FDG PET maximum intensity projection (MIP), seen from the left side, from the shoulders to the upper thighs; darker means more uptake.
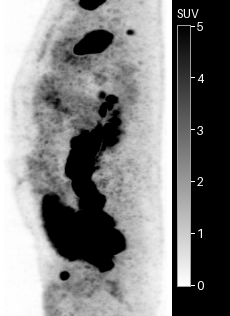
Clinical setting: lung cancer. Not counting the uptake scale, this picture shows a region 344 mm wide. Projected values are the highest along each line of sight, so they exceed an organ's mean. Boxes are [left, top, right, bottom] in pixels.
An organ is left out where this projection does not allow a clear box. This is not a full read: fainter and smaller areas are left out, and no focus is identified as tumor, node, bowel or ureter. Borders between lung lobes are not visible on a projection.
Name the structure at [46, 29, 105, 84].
Heart, SUV up to 4.5 here.
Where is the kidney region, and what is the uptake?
At [89, 93, 130, 169]; peak above the display maximum of SUV 5.
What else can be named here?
Spleen: [105, 62, 140, 109]; around SUV 2.3 as projected
Increased uptake at the level of the chest covers [76, 0, 106, 10] (peak above the display maximum of SUV 5). Increased uptake at the level of the chest covers [72, 28, 114, 55] (peak above the display maximum of SUV 5). Focal uptake at the level of the chest, at [126, 29, 134, 35]: peak above the display maximum of SUV 5. There is a focus of increased uptake at the level of the lower chest or upper abdomen (peak above the display maximum of SUV 5), at [97, 90, 105, 99]. There is a focus of increased uptake at the level of the abdomen (SUV up to 4.9 here), at [52, 99, 59, 104].
There is also increased uptake at [40, 126, 125, 273], [97, 101, 107, 118], [59, 270, 69, 280] and [96, 119, 102, 129] on this projection (highest among them: peak above the display maximum of SUV 5).